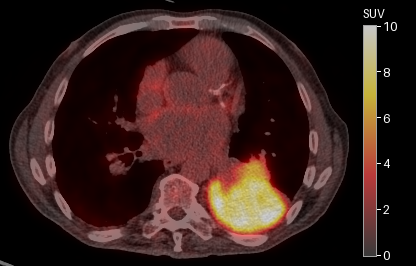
FDG PET/CT, transverse slice; PET fused with CT.
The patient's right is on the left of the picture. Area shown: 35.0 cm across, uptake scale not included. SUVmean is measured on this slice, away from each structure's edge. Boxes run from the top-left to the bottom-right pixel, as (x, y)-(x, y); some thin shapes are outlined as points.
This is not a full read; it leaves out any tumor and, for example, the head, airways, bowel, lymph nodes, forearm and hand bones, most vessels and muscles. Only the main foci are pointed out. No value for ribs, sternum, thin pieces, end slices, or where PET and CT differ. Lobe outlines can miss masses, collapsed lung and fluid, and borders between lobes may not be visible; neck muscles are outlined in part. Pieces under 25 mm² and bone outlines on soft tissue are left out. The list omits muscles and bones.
The slice passes through the chest.
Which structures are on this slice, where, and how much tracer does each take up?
The lower lobe of the right lung is at (56, 135)-(163, 226), mean SUV 0.7. Middle lobe of the right lung (53, 56)-(146, 164): mean SUV 0.6. Upper lobe of the left lung (224, 33)-(307, 196): mean SUV 0.5. The upper lobe of the right lung is at (79, 29)-(195, 64), mean SUV 0.4. Left atrium, (148, 109)-(227, 155), mean SUV 1.6. The right atrium is at (137, 62)-(164, 108), mean SUV 2.2. The aorta is at (162, 72)-(203, 108) and (182, 158)-(209, 180), mean SUV 1.6. Right ventricular outflow tract where it becomes the main pulmonary artery (187, 38)-(232, 83): mean SUV 1.5.
An area of increased uptake lies in the chest, left of the midline, next to a left rib, covering (204, 155)-(289, 235); peak above the display maximum of SUV 10.